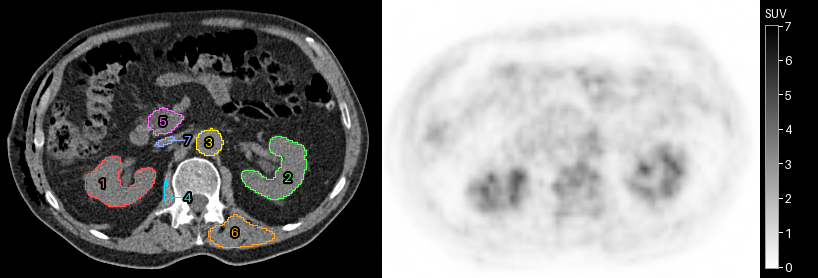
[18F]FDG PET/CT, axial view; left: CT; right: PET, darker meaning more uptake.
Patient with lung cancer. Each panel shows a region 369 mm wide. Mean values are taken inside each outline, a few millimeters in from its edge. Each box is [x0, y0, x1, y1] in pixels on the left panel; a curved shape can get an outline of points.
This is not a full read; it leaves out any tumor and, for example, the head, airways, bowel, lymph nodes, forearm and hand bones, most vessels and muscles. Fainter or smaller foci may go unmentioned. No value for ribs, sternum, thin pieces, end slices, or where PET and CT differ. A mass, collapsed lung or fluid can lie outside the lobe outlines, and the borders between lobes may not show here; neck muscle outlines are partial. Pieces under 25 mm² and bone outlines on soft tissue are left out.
The slice passes through the abdomen.
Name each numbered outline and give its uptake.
1: right kidney, SUVmean 2.5
2: left kidney, SUVmean 2.5
3: aorta, SUVmean 2.2
4: right psoas
5: pancreas, SUVmean 1.3
6: left deep back muscles, SUVmean 0.8
7: inferior vena cava
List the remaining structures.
Right deep back muscles: [127, 222, 192, 250]; SUVmean 0.7
Left psoas: [224, 171, 229, 193]
Vertebrae (parts of two levels): [156, 157, 224, 227] and [205, 213, 214, 220] and [181, 216, 191, 223] and [198, 236, 201, 243]; SUVmean 2.4
Right ribs: [35, 139, 43, 146] and [47, 191, 57, 207] and [90, 230, 106, 238]
Left ribs: [341, 104, 349, 126] and [330, 177, 344, 196] and [284, 222, 300, 229]
On PET there is increased uptake at [259, 167, 265, 172], in or next to the left kidney (peak SUV 4.7 in this picture). Increased uptake in or close to the right kidney lies at [132, 173, 140, 189]; peak SUV 4.7 in this picture.